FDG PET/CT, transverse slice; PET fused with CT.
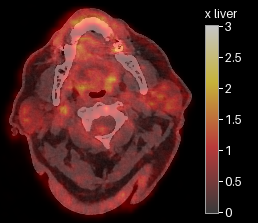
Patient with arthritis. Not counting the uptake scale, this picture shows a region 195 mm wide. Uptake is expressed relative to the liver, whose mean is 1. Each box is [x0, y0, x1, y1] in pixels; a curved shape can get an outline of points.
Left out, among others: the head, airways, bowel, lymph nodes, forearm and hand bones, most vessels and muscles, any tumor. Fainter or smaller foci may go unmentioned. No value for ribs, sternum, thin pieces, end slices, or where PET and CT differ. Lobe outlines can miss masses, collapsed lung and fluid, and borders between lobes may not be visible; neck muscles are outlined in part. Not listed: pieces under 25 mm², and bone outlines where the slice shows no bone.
Level of the upper cervical spine.
Structures:
Cervical vertebra: outline 98,102 114,106 129,119 111,137 108,150 84,131 83,116 77,115 78,109 92,108 and [118, 103, 126, 108]; about 0.8 x liver
Focal uptake at the level of the upper neck, near the midline, in front of the spine, at [105, 75, 116, 89]: up to 2.0 x liver. Focal uptake at the level of the upper neck, over 4 cm in front of the spine, at [71, 14, 107, 26]: up to 1.8 x liver. A focus of increased uptake lies at the level of the upper neck, right of the midline, in front of the spine, at [76, 84, 92, 92]; up to 1.8 x liver. Focal uptake at the level of the upper neck, over 4 cm in front of the spine, at [78, 37, 90, 40]: up to 1.6 x liver. There is a focus of increased uptake at the level of the upper neck, over 4 cm in front of the spine (up to 1.6 x liver), at [75, 44, 83, 52].